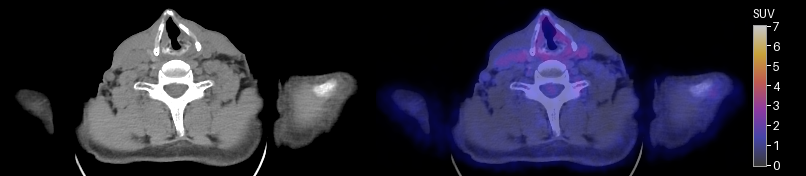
PET/CT with FDG, axial view; CT on the left, PET fused with CT on the right.
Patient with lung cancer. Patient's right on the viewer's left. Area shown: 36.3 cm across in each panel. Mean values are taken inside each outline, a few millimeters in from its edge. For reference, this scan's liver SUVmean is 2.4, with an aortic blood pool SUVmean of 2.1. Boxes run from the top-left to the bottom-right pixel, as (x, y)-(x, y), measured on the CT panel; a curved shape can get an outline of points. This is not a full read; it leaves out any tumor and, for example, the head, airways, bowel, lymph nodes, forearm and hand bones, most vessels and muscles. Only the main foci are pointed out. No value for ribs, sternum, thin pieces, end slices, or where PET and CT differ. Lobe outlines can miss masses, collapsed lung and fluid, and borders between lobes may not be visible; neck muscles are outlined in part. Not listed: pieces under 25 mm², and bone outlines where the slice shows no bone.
Level of the lower cervical spine.
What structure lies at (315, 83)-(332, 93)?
Left clavicle.
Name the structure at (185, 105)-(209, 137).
Left deep back muscles (part), SUVmean 0.9.
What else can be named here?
Right deep back muscles (part): (140, 104)-(169, 136); SUVmean 0.9
Cervical vertebrae (parts of two levels): (162, 60)-(189, 71) and outline (189, 72) (193, 83) (212, 83) (203, 89) (201, 95) (184, 105) (181, 113) (183, 134) (180, 135) (170, 107) (149, 91) (135, 88) (135, 84) (159, 84) (159, 73) (168, 78) (182, 78); SUVmean 1.2